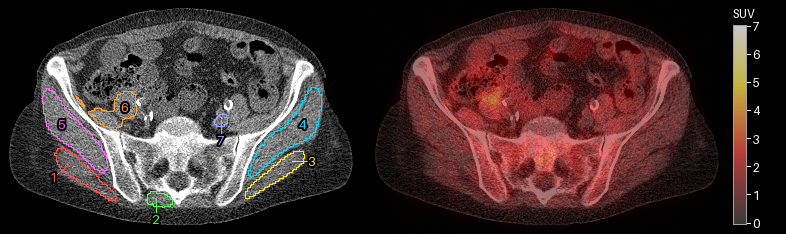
18F-FDG PET/CT, axial slice; CT on the left, PET fused with CT on the right.
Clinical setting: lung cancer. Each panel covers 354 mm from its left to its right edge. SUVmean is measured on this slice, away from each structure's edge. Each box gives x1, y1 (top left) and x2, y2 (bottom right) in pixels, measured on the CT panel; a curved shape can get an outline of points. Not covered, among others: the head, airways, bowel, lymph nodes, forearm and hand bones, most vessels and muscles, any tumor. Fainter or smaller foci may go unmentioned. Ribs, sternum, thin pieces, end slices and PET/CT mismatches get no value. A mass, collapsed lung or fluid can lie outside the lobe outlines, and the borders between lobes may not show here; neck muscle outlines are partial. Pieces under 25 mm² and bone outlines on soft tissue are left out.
The slice passes through the pelvis.
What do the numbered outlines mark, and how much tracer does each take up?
1: right gluteus maximus, SUVmean 1.0
2: right deep back muscles, SUVmean 0.9
3: left gluteus maximus, SUVmean 1.0
4: left gluteus medius, SUVmean 1.1
5: right gluteus medius, SUVmean 1.2
6: right iliopsoas, SUVmean 2.5
7: left iliac vein
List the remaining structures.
Left iliac artery: x1=223 y1=99 x2=232 y2=109
Right iliac artery: x1=136 y1=97 x2=146 y2=106
Right iliac vein: x1=137 y1=108 x2=144 y2=118
Left deep back muscles: x1=187 y1=196 x2=206 y2=207
Right gluteus minimus: x1=60 y1=96 x2=67 y2=106
Left iliopsoas: outline 288,82 289,101 269,123 249,132 240,132 228,119 234,96 244,97 250,116 266,113 279,103; SUVmean 1.8
Left ilium: outline 300,59 307,60 313,69 299,85 295,104 256,145 241,190 229,203 219,206 217,196 233,169 239,136 263,130 287,107 296,60; SUVmean 1.9
Right ilium: outline 54,56 64,59 76,103 100,127 118,131 122,155 138,184 138,200 128,200 114,187 107,151 99,133 71,106 56,77 46,69 48,60; SUVmean 1.8
Sacrum: x1=120 y1=130 x2=236 y2=204; SUVmean 2.2
Vertebra: x1=168 y1=117 x2=192 y2=123